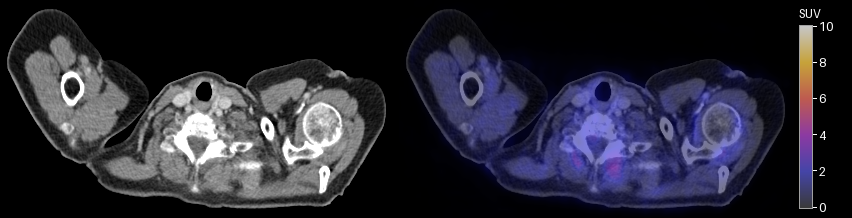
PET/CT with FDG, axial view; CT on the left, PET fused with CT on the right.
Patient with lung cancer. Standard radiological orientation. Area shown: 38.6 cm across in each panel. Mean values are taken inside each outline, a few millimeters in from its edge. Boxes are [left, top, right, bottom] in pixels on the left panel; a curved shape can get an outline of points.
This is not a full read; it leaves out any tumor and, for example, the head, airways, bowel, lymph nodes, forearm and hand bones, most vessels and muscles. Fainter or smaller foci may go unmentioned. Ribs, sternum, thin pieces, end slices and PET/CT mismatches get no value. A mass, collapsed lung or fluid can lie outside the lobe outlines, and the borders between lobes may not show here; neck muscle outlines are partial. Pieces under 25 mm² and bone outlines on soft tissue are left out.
Level of the thoracic inlet.
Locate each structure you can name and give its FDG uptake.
| Structure | Location | Uptake |
|---|---|---|
| left thyroid lobe | [213, 94, 220, 108] | - |
| right thyroid lobe | [179, 91, 191, 102] | - |
| left deep back muscles | [202, 161, 229, 188] | SUVmean 2.3 |
| right deep back muscles | [162, 153, 188, 180] | SUVmean 1.9 |
| left clavicle | [261, 117, 274, 139] | - |
| left humerus | [303, 102, 342, 149] | SUVmean 0.8 |
| right humerus | [61, 71, 83, 106] | SUVmean 0.5 |
| left scapula | [283, 139, 324, 162] and [319, 166, 329, 191] | SUVmean 0.9 |
| right scapula | [61, 124, 69, 131] | - |
| vertebrae (parts of three levels) | [189, 113, 209, 121] and outline 185,122 192,126 212,124 217,130 217,137 214,138 194,134 184,136 194,155 192,161 176,145 174,137 167,138 164,134 165,129 180,132 and [161, 142, 172, 151] and [210, 142, 234, 157] and [196, 146, 211, 165] | SUVmean 1.8 |
| left ribs | [233, 142, 251, 151] and [241, 162, 261, 168] | - |